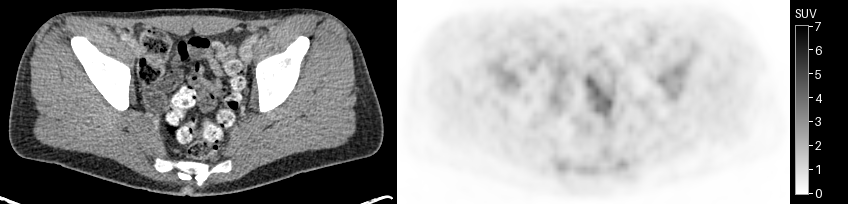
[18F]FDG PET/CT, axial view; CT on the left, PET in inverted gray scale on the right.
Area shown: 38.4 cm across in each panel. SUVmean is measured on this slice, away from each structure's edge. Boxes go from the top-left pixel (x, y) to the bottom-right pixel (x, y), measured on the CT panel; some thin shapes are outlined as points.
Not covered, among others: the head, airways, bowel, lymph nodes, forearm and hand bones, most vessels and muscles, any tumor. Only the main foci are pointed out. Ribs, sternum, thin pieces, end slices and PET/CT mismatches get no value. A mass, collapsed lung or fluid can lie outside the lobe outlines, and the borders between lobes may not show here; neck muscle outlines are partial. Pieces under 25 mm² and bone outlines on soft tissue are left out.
Pelvic level.
Structures:
- Left external iliac artery: (250, 34) to (258, 42)
- Right external iliac artery: (120, 33) to (129, 41)
- Left external iliac vein: (240, 40) to (252, 62)
- Right external iliac vein: (128, 39) to (141, 55)
- Left gluteus maximus: (239, 102) to (352, 172); SUVmean 0.7
- Right gluteus maximus: (36, 109) to (153, 173); SUVmean 0.7
- Left gluteus medius: (291, 31) to (350, 115); SUVmean 0.8
- Right gluteus medius: (33, 46) to (87, 116); SUVmean 0.8
- Left gluteus minimus: outline (317, 37) (323, 37) (323, 42) (315, 84) (301, 101) (291, 105); SUVmean 0.9
- Right gluteus minimus: outline (56, 36) (67, 43) (76, 64) (101, 94) (104, 104) (85, 95) (63, 75) (53, 48) (53, 37); SUVmean 0.8
- Left iliopsoas: (254, 16) to (310, 58); SUVmean 0.8
- Right iliopsoas: (68, 19) to (132, 62); SUVmean 0.9
- Left ilium: (256, 37) to (309, 112); SUVmean 1.8
- Right ilium: (71, 37) to (129, 110); SUVmean 1.6
- Sacrum: (156, 159) to (230, 184); SUVmean 1.8